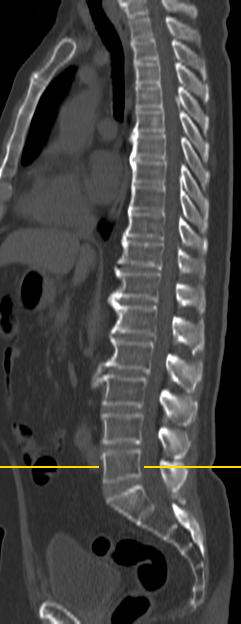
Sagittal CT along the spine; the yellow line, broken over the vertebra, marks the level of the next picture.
The slice is at L5.
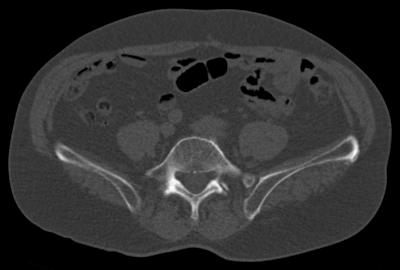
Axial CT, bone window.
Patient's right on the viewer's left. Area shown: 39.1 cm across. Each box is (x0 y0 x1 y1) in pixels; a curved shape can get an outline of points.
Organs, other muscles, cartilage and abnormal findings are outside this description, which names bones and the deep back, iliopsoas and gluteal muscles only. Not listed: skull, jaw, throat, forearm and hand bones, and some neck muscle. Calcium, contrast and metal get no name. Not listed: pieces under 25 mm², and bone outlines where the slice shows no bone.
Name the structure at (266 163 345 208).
Left gluteus medius.
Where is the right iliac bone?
Outline 55,143 67,146 128,181 140,198 139,209 132,212 120,192 96,172 58,158.
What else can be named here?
Sacrum: (243 173 254 186)
Left paraspinal muscles: (203 200 242 237)
Left iliacus muscle: (271 163 287 169)
Right paraspinal muscles: (143 195 188 235)
L5: outline 189,136 213,141 228,162 239,170 236,175 214,169 174,172 174,178 195,195 202,192 212,179 216,179 225,192 206,195 197,206 196,220 192,219 191,204 184,197 174,192 165,194 169,186 165,178 158,180 146,174 165,160 180,139
Left iliac bone: outline 351,133 359,144 353,162 323,163 289,175 268,193 253,219 246,219 243,201 251,194 260,176 305,163 336,146
Right psoas muscle: (120 121 157 157)
Left psoas muscle: (238 121 284 158)
Right gluteus medius: (61 166 120 206)